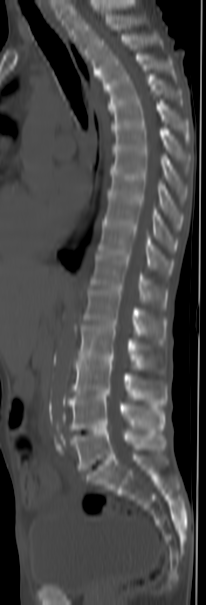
CT, side view through the middle of the spine, bone window.
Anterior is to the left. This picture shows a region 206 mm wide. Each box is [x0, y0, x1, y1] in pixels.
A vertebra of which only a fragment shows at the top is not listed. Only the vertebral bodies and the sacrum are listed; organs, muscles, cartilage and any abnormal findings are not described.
The vertebral bodies shown are:
C7: [53, 0, 70, 15] (only partly shown)
T1: [66, 14, 83, 31]
T2: [75, 29, 98, 50]
T3: [90, 45, 111, 69]
T4: [98, 63, 125, 85]
T5: [109, 83, 136, 104]
T6: [114, 103, 143, 124]
T7: [116, 125, 146, 149]
T8: [115, 150, 146, 169]
T9: [111, 175, 145, 199]
T10: [105, 200, 141, 224]
T11: [101, 228, 135, 254]
T12: [92, 260, 127, 289]
L1: [85, 290, 120, 319]
L2: [80, 325, 115, 359]
L3: [75, 365, 110, 391]
L4: [73, 395, 107, 429]
L5: [75, 430, 111, 469]
Sacrum and coccyx: [87, 455, 187, 589]